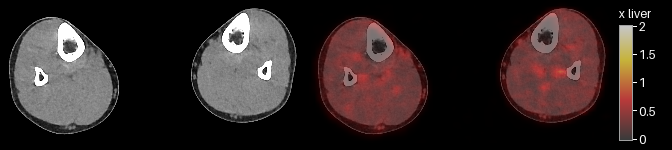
PET/CT with FDG, axial slice; left: CT; right: fused PET/CT.
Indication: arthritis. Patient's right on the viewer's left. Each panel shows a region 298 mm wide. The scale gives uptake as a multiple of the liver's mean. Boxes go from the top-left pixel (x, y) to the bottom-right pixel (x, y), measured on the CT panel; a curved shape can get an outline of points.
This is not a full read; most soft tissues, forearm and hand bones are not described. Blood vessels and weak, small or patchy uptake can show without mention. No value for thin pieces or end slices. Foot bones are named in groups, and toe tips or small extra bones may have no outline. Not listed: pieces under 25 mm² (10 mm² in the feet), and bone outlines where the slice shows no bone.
The slice passes through the lower legs.
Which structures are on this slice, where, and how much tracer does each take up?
| Structure | Location | Uptake |
|---|---|---|
| left fibula | (259, 60) to (272, 80) | - |
| right fibula | (35, 67) to (47, 86) | - |
| left tibia | (222, 12) to (250, 54) | mean uptake 0.1 times the liver's |
| right tibia | (58, 21) to (84, 62) | mean uptake 0.1 times the liver's |